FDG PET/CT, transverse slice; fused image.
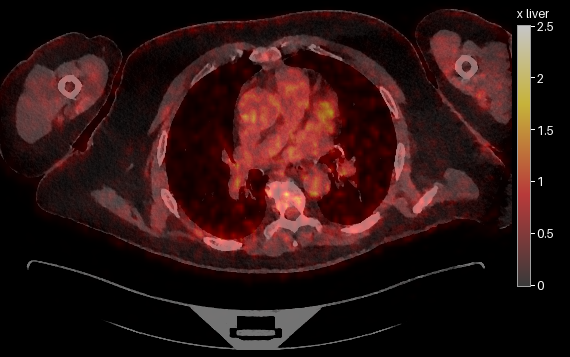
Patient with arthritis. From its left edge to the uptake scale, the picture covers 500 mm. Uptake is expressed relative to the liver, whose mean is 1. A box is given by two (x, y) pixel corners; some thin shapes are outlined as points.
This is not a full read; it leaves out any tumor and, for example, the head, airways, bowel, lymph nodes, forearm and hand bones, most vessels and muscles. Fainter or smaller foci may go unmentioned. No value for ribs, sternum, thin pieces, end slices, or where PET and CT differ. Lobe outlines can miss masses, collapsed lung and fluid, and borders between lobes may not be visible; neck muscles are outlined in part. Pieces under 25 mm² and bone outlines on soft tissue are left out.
Thoracic level.
[{"structure": "left lower lobe", "location": "(319, 163)-(392, 224)", "uptake": "mean uptake 0.3 times the liver's"}, {"structure": "right lower lobe", "location": "(166, 160)-(268, 239)", "uptake": "mean uptake 0.3 times the liver's"}, {"structure": "right middle lobe", "location": "(166, 89)-(234, 174)", "uptake": "mean uptake 0.2 times the liver's"}, {"structure": "left upper lobe", "location": "(285, 51)-(397, 168)", "uptake": "mean uptake 0.2 times the liver's"}, {"structure": "right upper lobe", "location": "(190, 65)-(260, 112)", "uptake": "mean uptake 0.2 times the liver's"}, {"structure": "myocardium", "location": "(320, 101)-(333, 114)"}, {"structure": "aorta", "location": "(238, 88)-(278, 128) and (302, 169)-(331, 196)", "uptake": "mean uptake 0.9 times the liver's"}, {"structure": "main pulmonary artery", "location": "(275, 69)-(307, 123)", "uptake": "mean uptake 0.8 times the liver's"}, {"structure": "pulmonary artery", "location": "outline (274, 135) (282, 135) (282, 142) (276, 151) (264, 156) (253, 166) (244, 168) (244, 161) (255, 153) (261, 143) and (346, 166)-(353, 173)"}, {"structure": "left deep back muscles", "location": "(298, 227)-(331, 245)", "uptake": "mean uptake 0.5 times the liver's"}, {"structure": "right deep back muscles", "location": "(258, 229)-(291, 251)", "uptake": "mean uptake 0.5 times the liver's"}, {"structure": "left humerus", "location": "(456, 54)-(478, 78)", "uptake": "mean uptake 0.3 times the liver's"}, {"structure": "right humerus", "location": "(57, 74)-(80, 98)", "uptake": "mean uptake 0.4 times the liver's"}, {"structure": "left scapula", "location": "(414, 186)-(436, 211)"}, {"structure": "sternum", "location": "(250, 46)-(279, 60)"}, {"structure": "vertebra", "location": "(270, 182)-(304, 213) and (265, 217)-(320, 237)", "uptake": "mean uptake 0.9 times the liver's"}, {"structure": "right ribs", "location": "(194, 74)-(202, 82) and (157, 130)-(166, 163) and (161, 189)-(177, 216) and (203, 237)-(241, 250)"}, {"structure": "left ribs", "location": "(317, 49)-(327, 53) and (380, 86)-(397, 116) and (395, 143)-(404, 179) and (341, 212)-(379, 233)"}]